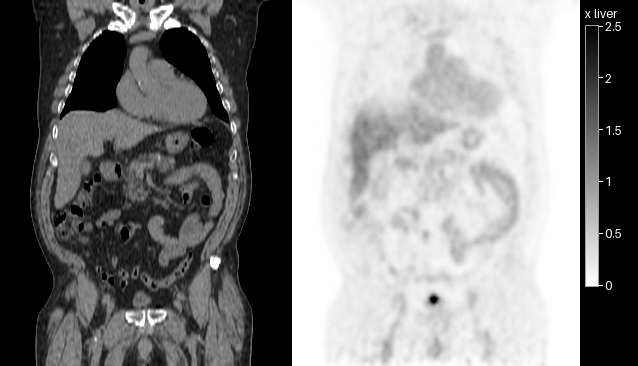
FDG PET/CT, coronal reformat; left: CT; right: PET, darker meaning more uptake.
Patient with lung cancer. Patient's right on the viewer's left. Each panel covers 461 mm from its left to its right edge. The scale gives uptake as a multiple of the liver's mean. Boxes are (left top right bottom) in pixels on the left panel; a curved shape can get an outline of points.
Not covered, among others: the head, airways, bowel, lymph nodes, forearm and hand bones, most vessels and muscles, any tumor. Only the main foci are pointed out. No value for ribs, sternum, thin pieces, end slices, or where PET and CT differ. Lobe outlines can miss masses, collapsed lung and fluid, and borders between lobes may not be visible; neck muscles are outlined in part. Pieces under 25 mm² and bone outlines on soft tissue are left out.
The plane lies in the front part of the trunk.
Structures:
- Bladder: (133 291 150 309); peak above the display maximum of 2.5 x liver
- Gallbladder: (80 160 90 174)
- Liver: (54 109 162 209); here 0.9 times the whole liver's mean
- Middle lobe of the right lung: (62 75 119 112); about 0.3 x liver
- Upper lobe of the left lung: outline 173,28 185,28 190,34 195,34 196,40 200,41 204,47 221,105 225,109 226,121 225,118 215,115 208,97 203,88 199,87 197,81 165,58 160,41 165,31 172,31; about 0.2 x liver
- Upper lobe of the right lung: (73 31 125 83); about 0.2 x liver
- Pancreas: (124 163 144 199) and (133 153 173 171); about 0.4 x liver
- Stomach with its contents: (165 131 188 152); about 0.6 x liver
- Left lobe of the thyroid: (141 0 154 8)
- Right lobe of the thyroid: (130 0 140 12)
- Heart muscle: (154 78 207 124); about 0.6 x liver
- Right atrium: (115 72 147 118); about 0.6 x liver
- Left ventricle: (168 88 201 118) and (156 91 160 96); about 0.6 x liver
- Right ventricle: (145 97 161 121)
- Aorta: (129 47 155 90); about 0.7 x liver
- Left external iliac or femoral artery: (177 291 184 299)
- Right external iliac or femoral artery: (102 294 108 306)
- Left external iliac or femoral vein: (174 297 181 312)
- Right external iliac or femoral vein: (106 300 114 318)
- Portal or splenic vein: (131 163 153 174) and (108 138 113 140)
- Pulmonary trunk: (150 59 173 83); about 0.7 x liver
- Left iliopsoas muscle: (189 263 210 324); about 0.2 x liver
- Right iliopsoas muscle: (75 275 97 324); about 0.2 x liver
- Left pubis: (147 310 166 324); about 0.5 x liver
- Left iliac bone: (210 257 219 268)
- Right pubis: (126 313 144 324); about 0.5 x liver
- Left clavicle: (150 6 172 30); about 0.3 x liver
- Right clavicle: (113 3 134 27); about 0.4 x liver
- Right ribs: (109 22 118 30) and (94 31 100 37) and (83 44 87 49) and (74 59 79 65) and (69 72 74 80) and (66 88 71 96) and (58 103 63 112) and (53 125 56 137) and (50 153 56 165)
- Left ribs: (167 19 178 27) and (188 28 195 33) and (202 41 207 46) and (209 56 214 62) and (213 69 217 77) and (216 84 222 93) and (222 100 229 108) and (231 122 235 134) and (231 150 236 159)